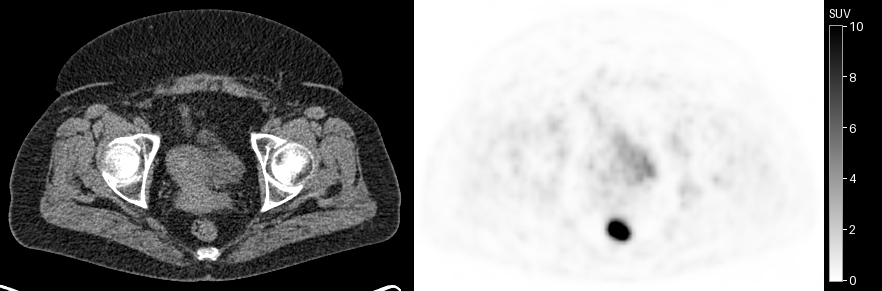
18F-FDG PET/CT, axial slice; CT on the left, PET in inverted gray scale on the right.
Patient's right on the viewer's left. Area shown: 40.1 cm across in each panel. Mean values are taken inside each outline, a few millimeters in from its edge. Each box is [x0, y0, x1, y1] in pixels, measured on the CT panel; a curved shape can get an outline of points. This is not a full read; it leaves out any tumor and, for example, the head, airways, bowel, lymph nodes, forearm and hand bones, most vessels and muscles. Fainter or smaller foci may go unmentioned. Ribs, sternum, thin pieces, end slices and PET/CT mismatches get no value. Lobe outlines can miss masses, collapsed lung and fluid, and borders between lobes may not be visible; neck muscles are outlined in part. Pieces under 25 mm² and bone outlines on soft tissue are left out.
Pelvic level.
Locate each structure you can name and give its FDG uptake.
Anatomy and uptake:
- Urinary bladder: [186, 130, 245, 186]; peak SUV 4.9 in this picture
- Left external iliac or femoral artery: [273, 117, 281, 126]
- Right external iliac or femoral artery: [133, 117, 142, 126]
- Left external iliac or femoral vein: [262, 123, 272, 132]
- Right external iliac or femoral vein: [142, 122, 150, 130]
- Left gluteus maximus: outline 359,194 364,194 372,207 369,215 356,223 296,239 250,259 234,259 237,245 254,231 280,220 341,207; SUVmean 0.4
- Right gluteus maximus: outline 51,191 74,205 116,214 158,234 178,250 181,258 178,263 168,263 107,236 54,223 45,215 45,200; SUVmean 0.3
- Left gluteus medius: [322, 153, 352, 206]; SUVmean 0.6
- Right gluteus medius: [51, 140, 82, 199]; SUVmean 0.6
- Left gluteus minimus: [311, 145, 335, 193]; SUVmean 0.6
- Right gluteus minimus: [77, 151, 108, 193]; SUVmean 0.5
- Left iliopsoas: [276, 119, 312, 138]; SUVmean 0.6
- Right iliopsoas: [99, 111, 138, 135]; SUVmean 0.8
- Left hip bone around the acetabulum: [251, 133, 301, 212]; SUVmean 1.2
- Right hip bone around the acetabulum: [105, 134, 159, 207]; SUVmean 0.9
- Coccyx or lowest sacrum: [197, 248, 218, 259]
- Left femur: [271, 141, 314, 187]; SUVmean 0.5
- Right femur: [102, 143, 140, 179]; SUVmean 0.4
Increased uptake in or close to the urinary bladder lies at [229, 158, 237, 175]; peak SUV 4.9 in this picture.
There is also increased uptake at [192, 218, 217, 241] (peak above SUV 10, the top of the scale).